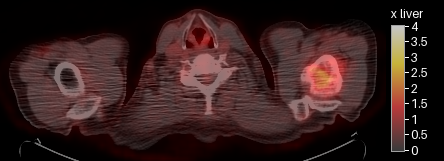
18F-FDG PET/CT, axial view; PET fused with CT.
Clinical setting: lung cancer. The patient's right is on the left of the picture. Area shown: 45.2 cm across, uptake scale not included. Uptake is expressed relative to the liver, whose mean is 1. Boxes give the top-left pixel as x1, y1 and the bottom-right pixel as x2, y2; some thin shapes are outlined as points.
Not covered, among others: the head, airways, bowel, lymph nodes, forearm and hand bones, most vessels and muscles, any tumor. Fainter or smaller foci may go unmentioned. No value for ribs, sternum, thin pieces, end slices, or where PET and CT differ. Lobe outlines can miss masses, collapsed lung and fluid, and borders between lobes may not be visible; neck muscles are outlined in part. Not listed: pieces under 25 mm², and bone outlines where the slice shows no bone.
Lower neck.
Outlined structures:
Left paraspinal muscles (part): x1=215 y1=91 x2=234 y2=113; about 0.4 x liver
Right paraspinal muscles (part): x1=176 y1=92 x2=200 y2=114; about 0.4 x liver
Left clavicle: x1=290 y1=97 x2=308 y2=118
Left humerus: x1=302 y1=55 x2=341 y2=97; about 1.6 x liver
Right humerus: x1=55 y1=62 x2=84 y2=98; about 0.2 x liver
Left scapula: x1=305 y1=92 x2=339 y2=110; about 0.5 x liver
Right scapula: x1=68 y1=95 x2=97 y2=118; about 0.3 x liver
Cervical vertebrae (parts of two levels): x1=176 y1=54 x2=227 y2=74 and outline 231,67 237,69 214,88 210,96 210,113 206,114 206,95 195,86 195,80 183,82 181,80 181,73 184,73 186,76 191,76 203,86 208,87 217,79 218,75 224,69 and x1=184 y1=81 x2=195 y2=85; about 0.6 x liver